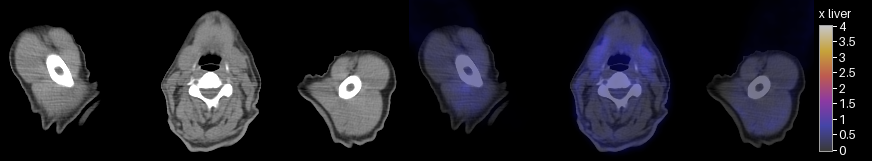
18F-FDG PET/CT, transverse slice; left: CT; right: fused PET/CT.
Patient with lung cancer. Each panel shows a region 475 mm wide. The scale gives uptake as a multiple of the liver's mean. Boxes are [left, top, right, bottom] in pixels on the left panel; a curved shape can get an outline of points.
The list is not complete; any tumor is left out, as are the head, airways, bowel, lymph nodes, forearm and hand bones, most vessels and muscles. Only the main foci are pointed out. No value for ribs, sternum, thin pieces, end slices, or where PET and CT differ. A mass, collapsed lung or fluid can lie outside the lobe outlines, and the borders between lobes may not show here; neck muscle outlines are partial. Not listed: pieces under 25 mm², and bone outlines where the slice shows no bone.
Middle of the neck.
Left humerus, [339, 75, 361, 97], mean uptake 0.2 times the liver's. Right humerus [46, 54, 72, 85]: mean uptake 0.4 times the liver's. Cervical vertebrae (parts of two levels): outline 210,72 217,76 219,85 198,86 203,97 211,100 221,91 231,92 229,95 220,96 216,106 208,107 201,98 190,94 191,86 188,83 194,79 191,85 197,87 198,80 and [222, 84, 231, 90].